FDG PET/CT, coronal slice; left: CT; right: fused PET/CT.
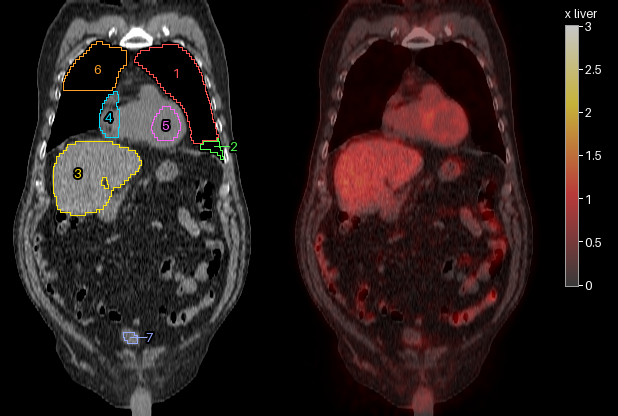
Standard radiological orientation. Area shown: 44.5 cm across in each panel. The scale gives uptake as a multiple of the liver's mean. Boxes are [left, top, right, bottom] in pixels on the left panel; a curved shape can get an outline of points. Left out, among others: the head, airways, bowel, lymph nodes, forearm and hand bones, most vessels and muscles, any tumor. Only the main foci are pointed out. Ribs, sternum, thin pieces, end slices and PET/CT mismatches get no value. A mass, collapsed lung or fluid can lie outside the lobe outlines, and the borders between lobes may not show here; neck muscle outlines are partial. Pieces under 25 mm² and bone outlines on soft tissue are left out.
The plane lies in the front part of the trunk.
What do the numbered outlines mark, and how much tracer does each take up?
1: left upper lobe, mean uptake 0.1 times the liver's
2: left lower lobe
3: liver, here 0.9 times the whole liver's mean
4: right atrium, mean uptake 0.5 times the liver's
5: left ventricle, mean uptake 0.8 times the liver's
6: right upper lobe, mean uptake 0.1 times the liver's
7: urinary bladder, peak uptake 0.6 times the liver's mean
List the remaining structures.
Gallbladder: [78, 216, 85, 221]
Right middle lobe: [47, 91, 109, 149]; mean uptake 0.2 times the liver's
Pancreas: [143, 178, 148, 184] and [124, 206, 126, 209] and [139, 181, 141, 184]
Stomach: outline 127,188 128,190 118,206 115,218 112,218 111,221 100,218 100,210 101,216 108,215 108,210 104,209 104,206 107,205 110,197 115,197 116,194 126,191 and [156, 160, 178, 180]; mean uptake 0.5 times the liver's
Myocardium: [141, 100, 186, 146]; mean uptake 0.9 times the liver's
Right ventricle: [119, 84, 161, 143]; mean uptake 0.6 times the liver's
Sternum: [121, 28, 152, 49]
Right ribs: [69, 59, 72, 65] and [59, 72, 64, 80] and [56, 91, 59, 99] and [49, 113, 53, 124] and [40, 141, 45, 155]
Left ribs: [177, 41, 183, 46] and [196, 59, 200, 68] and [205, 78, 210, 87] and [211, 100, 215, 108] and [217, 122, 221, 130] and [224, 150, 227, 162]